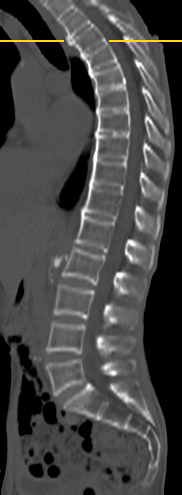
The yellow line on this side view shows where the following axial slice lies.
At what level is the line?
The line runs through the body of T5.
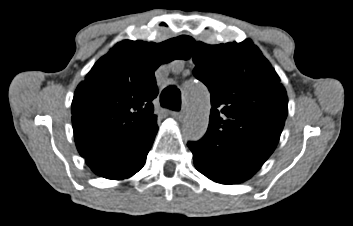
Axial CT, soft-tissue window.
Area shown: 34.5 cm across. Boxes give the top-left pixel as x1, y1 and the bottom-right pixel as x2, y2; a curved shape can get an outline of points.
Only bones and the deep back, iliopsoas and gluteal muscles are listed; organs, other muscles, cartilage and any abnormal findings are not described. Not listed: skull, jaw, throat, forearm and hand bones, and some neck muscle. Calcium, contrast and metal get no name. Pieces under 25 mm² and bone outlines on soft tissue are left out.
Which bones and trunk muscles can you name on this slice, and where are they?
| Structure | Location |
|---|---|
| part of T4 | x1=165 y1=119 x2=172 y2=122 |
| T5 vertebra | x1=150 y1=123 x2=185 y2=159 and x1=166 y1=187 x2=172 y2=198 |
| part of T6 | outline 159,160 163,176 172,177 179,165 181,172 202,189 196,192 182,182 165,187 156,182 137,190 136,183 152,176 |
| left 2nd rib | x1=276 y1=66 x2=287 y2=82 |
| left 3rd rib | x1=288 y1=100 x2=293 y2=115 |
| left 4th rib | x1=280 y1=131 x2=287 y2=145 |
| left 5th rib | x1=259 y1=160 x2=272 y2=175 |
| left 6th rib | outline 189,160 195,170 211,181 221,185 241,185 249,187 249,190 239,193 209,190 184,173 183,166 |
| right 1st rib | x1=116 y1=28 x2=136 y2=41 |
| right 2nd rib | x1=82 y1=60 x2=93 y2=75 |
| right 3rd rib | x1=66 y1=93 x2=72 y2=107 |
| right 4th rib | x1=66 y1=125 x2=72 y2=142 |
| right 5th rib | x1=74 y1=156 x2=84 y2=169 |
| right 6th rib | x1=89 y1=177 x2=121 y2=187 and x1=123 y1=162 x2=151 y2=182 |
| sternum | x1=155 y1=15 x2=216 y2=34 |
| left scapula | outline 306,125 318,127 319,133 306,140 302,154 274,181 266,196 256,198 254,195 265,190 301,151 |
| right scapula | outline 37,115 50,116 54,144 67,161 71,178 82,188 79,189 73,184 67,174 65,162 53,149 49,129 44,124 35,122 |
| left deep back muscles | x1=174 y1=185 x2=196 y2=201 |
| right deep back muscles | x1=137 y1=185 x2=164 y2=201 |